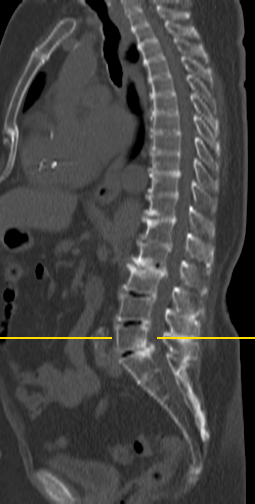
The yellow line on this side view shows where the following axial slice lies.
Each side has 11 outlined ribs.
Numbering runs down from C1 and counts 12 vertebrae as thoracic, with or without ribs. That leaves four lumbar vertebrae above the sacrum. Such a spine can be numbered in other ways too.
Level: L4.
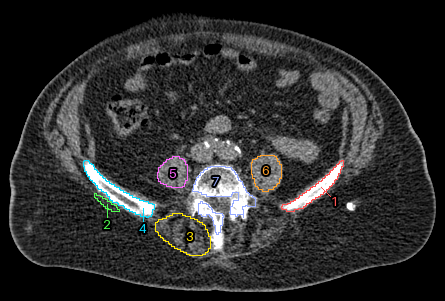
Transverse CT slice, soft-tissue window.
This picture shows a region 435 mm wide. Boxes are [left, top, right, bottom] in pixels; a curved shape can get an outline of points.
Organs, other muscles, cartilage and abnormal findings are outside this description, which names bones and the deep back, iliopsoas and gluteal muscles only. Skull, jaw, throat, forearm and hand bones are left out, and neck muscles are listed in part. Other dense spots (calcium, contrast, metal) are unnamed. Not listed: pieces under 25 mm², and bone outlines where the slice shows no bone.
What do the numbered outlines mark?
1: left ilium
2: right gluteus medius
3: right deep back muscles
4: right ilium
5: right psoas
6: left psoas
7: L4 vertebra
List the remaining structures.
Part of L3: [210, 232, 222, 248]
Left deep back muscles: [226, 219, 282, 255]